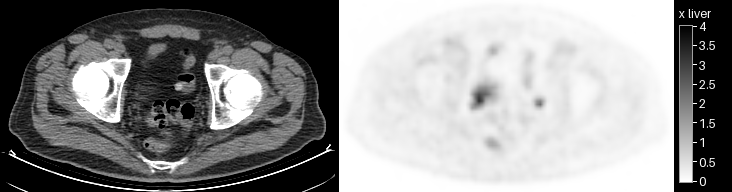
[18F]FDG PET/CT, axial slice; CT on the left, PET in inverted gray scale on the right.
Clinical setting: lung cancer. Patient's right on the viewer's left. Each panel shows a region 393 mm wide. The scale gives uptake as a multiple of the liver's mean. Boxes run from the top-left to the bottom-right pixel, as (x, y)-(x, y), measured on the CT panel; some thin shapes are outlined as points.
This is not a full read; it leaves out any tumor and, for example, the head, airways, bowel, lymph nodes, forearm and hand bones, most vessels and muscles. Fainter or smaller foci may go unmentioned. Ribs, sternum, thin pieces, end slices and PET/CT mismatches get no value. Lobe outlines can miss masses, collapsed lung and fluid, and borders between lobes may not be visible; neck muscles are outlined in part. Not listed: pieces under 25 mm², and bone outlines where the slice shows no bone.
Pelvis.
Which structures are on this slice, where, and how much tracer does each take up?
Structures:
- Left external iliac or femoral artery: (222, 46)-(232, 54)
- Right external iliac or femoral artery: (104, 39)-(113, 48)
- Left external iliac or femoral vein: (208, 50)-(221, 61)
- Right external iliac or femoral vein: (114, 43)-(125, 53)
- Left gluteus maximus: outline (290, 122) (296, 122) (296, 132) (274, 147) (235, 156) (203, 169) (190, 167) (193, 160) (217, 145); mean uptake 0.3 times the liver's
- Right gluteus maximus: outline (41, 121) (97, 136) (122, 149) (141, 166) (134, 169) (80, 148) (51, 143) (38, 130) (37, 126); mean uptake 0.3 times the liver's
- Left gluteus medius: (272, 86)-(297, 124)
- Right gluteus medius: (34, 72)-(60, 121); mean uptake 0.3 times the liver's
- Left gluteus minimus: (257, 72)-(280, 116)
- Right gluteus minimus: (53, 83)-(84, 114); mean uptake 0.4 times the liver's
- Left iliopsoas: (223, 48)-(259, 68); mean uptake 0.3 times the liver's
- Right iliopsoas: (77, 40)-(108, 59); mean uptake 0.3 times the liver's
- Left hip bone around the acetabulum: (205, 65)-(251, 129); mean uptake 0.4 times the liver's
- Right ilium and acetabulum: (80, 59)-(130, 122); mean uptake 0.4 times the liver's
- Coccyx or lowest sacrum: (140, 156)-(186, 169)
- Left femur: (224, 72)-(261, 109); mean uptake 0.1 times the liver's
- Right femur: (72, 65)-(108, 100); mean uptake 0.2 times the liver's
There is increased uptake at (136, 90)-(149, 104) (peak uptake 3.2 times the liver's mean).